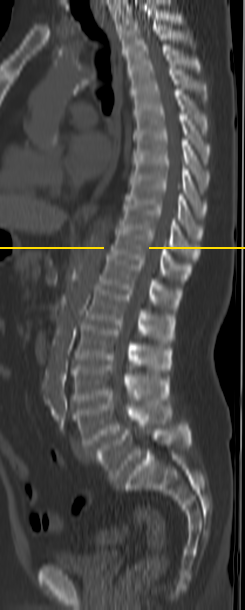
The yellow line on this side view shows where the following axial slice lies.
Level: T11.
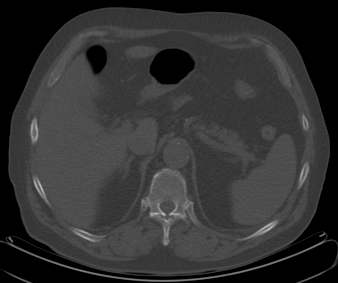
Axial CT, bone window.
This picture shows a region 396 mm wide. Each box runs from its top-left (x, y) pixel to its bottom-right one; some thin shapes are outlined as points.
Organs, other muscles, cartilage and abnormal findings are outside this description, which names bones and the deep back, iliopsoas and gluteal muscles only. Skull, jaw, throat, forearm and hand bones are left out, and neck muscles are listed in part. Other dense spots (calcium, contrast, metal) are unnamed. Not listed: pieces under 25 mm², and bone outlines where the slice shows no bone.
Part of T10 at (156, 216) to (172, 244). T11 vertebra: (146, 169) to (187, 222). Left 8th rib: (302, 115) to (308, 130). Left 9th rib at (298, 163) to (308, 187). Left 10th rib: (239, 221) to (277, 240). Left 11th rib at (186, 202) to (194, 220). The right 7th rib is at (49, 74) to (56, 84). Right 8th rib: (31, 118) to (37, 143). Right 9th rib: (33, 176) to (49, 205). Right 10th rib: (73, 229) to (103, 241). Right 11th rib: (142, 200) to (147, 208). Left deep back muscles: (171, 225) to (223, 256). Right deep back muscles: (106, 223) to (160, 255).